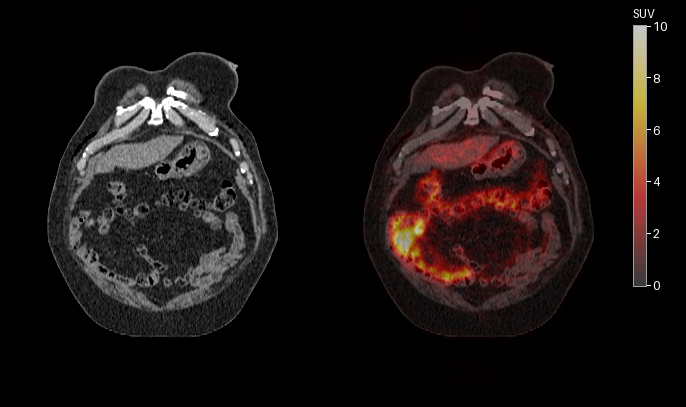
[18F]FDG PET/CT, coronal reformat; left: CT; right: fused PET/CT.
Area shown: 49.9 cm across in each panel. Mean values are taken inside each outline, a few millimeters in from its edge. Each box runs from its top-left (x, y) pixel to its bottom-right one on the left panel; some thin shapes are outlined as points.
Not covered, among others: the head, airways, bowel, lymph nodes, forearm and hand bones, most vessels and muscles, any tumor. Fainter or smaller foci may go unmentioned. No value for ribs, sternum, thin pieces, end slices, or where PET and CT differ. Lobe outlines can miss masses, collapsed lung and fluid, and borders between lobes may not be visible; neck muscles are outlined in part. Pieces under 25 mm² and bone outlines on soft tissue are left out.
The plane lies in the front part of the trunk.
| Structure | Location | Uptake |
|---|---|---|
| liver | (94, 135) to (182, 172) | SUVmean about 1.9 |
| stomach | (155, 141) to (209, 179) | SUVmean about 1.6 |
| sternum | (147, 98) to (166, 125) | - |
There is also increased uptake at (75, 216) to (154, 280), (165, 191) to (201, 207), (121, 201) to (126, 209), (191, 195) to (196, 198) and (129, 206) to (133, 207) (highest among them: peak over SUV 10, where the scale ends), outside the named organs. Uptake is also increased at (105, 174) to (121, 205) (peak SUV 5.7 in this picture).